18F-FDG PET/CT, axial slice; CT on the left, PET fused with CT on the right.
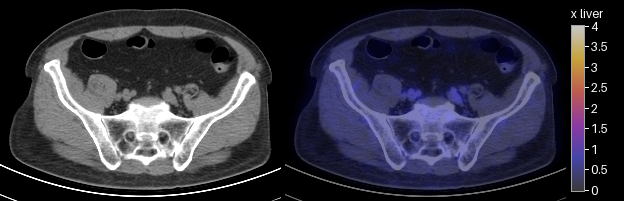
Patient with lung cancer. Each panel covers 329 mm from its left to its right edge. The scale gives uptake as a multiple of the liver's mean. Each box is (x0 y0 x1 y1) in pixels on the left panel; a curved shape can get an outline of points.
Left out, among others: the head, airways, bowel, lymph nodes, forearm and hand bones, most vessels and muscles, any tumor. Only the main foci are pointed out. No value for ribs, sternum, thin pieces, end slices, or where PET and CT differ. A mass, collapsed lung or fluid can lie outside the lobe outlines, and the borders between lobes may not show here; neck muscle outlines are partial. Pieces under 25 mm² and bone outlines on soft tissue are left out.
The slice passes through the pelvis.
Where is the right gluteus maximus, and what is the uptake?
At (52 144 100 169); mean uptake 0.3 times the liver's.
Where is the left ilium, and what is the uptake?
Outline 245,72 253,77 254,82 242,101 208,127 193,149 189,162 184,168 177,170 173,162 175,153 189,132 193,120 225,106 234,95; mean uptake 0.4 times the liver's.
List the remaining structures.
Right iliac vein: (122 90 130 100)
Right ilium: outline 53,60 59,63 71,97 89,111 101,116 101,123 119,162 114,169 107,167 102,161 82,120 59,98 53,79 44,68; mean uptake 0.5 times the liver's
Left iliac artery: (174 86 180 93)
Right gluteus medius: (34 84 93 149); mean uptake 0.4 times the liver's
Right iliac artery: (116 93 120 99)
Right iliopsoas: (64 70 115 111); mean uptake 0.4 times the liver's
Left iliopsoas: (182 77 237 114); mean uptake 0.3 times the liver's
Sacrum: (102 103 192 164); mean uptake 0.5 times the liver's
Left deep back muscles: (151 160 170 174); mean uptake 0.4 times the liver's
Left gluteus maximus: (193 152 227 167)
Left iliac vein: (162 90 176 103)
Right gluteus minimus: outline 46,77 50,79 58,98 71,115 59,109 52,101 47,90
Right deep back muscles: (122 160 142 173)
Left gluteus medius: (197 93 258 153); mean uptake 0.3 times the liver's